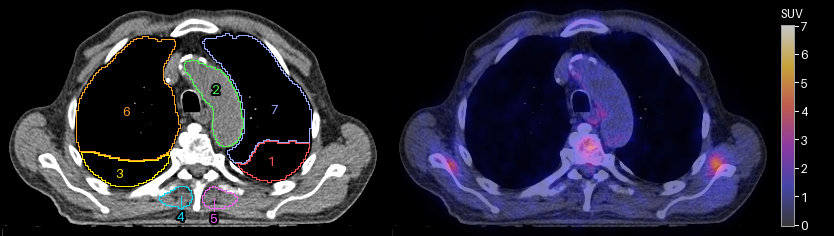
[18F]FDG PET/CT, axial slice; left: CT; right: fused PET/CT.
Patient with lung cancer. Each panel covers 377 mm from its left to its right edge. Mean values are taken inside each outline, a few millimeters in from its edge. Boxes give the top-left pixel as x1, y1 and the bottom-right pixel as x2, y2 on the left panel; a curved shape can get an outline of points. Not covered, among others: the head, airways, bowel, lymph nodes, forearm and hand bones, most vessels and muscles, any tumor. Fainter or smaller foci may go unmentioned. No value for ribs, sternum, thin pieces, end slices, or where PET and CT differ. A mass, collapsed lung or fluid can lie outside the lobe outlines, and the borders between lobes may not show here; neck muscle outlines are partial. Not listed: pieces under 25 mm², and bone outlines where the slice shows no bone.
Thoracic level.
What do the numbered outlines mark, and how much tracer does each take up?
1: left lower lobe, SUVmean 0.3
2: aorta, SUVmean 1.2
3: right lower lobe, SUVmean 0.4
4: right deep back muscles, SUVmean 0.8
5: left deep back muscles, SUVmean 0.9
6: right upper lobe, SUVmean 0.4
7: left upper lobe, SUVmean 0.3
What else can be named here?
Left scapula: outline 333,164 344,167 344,172 340,176 327,177 312,194 286,201 278,207 272,217 267,214 289,197 302,196 312,191
Right scapula: outline 46,153 53,156 72,186 86,191 108,210 102,211 85,194 69,187 56,169 43,166 39,157
Sternum: x1=172 y1=18 x2=216 y2=36
Vertebrae (parts of two levels): x1=178 y1=124 x2=217 y2=165 and x1=178 y1=170 x2=191 y2=177 and x1=204 y1=170 x2=215 y2=177 and x1=192 y1=173 x2=217 y2=209 and x1=161 y1=186 x2=172 y2=192 and x1=222 y1=186 x2=232 y2=191; SUVmean 2.4
Right ribs: x1=105 y1=39 x2=126 y2=62 and x1=68 y1=101 x2=75 y2=128 and x1=70 y1=146 x2=81 y2=165 and outline 171,154 179,162 179,168 159,186 156,194 152,195 148,192 133,194 171,167 and x1=88 y1=178 x2=109 y2=194
Left ribs: x1=267 y1=43 x2=289 y2=75 and x1=312 y1=113 x2=318 y2=137 and x1=302 y1=155 x2=314 y2=174 and x1=216 y1=155 x2=242 y2=184 and x1=272 y1=181 x2=294 y2=194
There is a focus of increased uptake in the chest, left of the midline, next to the left scapula (peak SUV 4.7 in this picture), at x1=320 y1=155 x2=334 y2=173. A focus of increased uptake lies in the chest, right of the midline, next to the right scapula, at x1=57 y1=160 x2=66 y2=170; peak SUV 3.9 in this picture.